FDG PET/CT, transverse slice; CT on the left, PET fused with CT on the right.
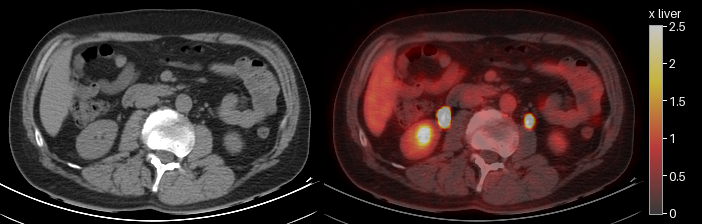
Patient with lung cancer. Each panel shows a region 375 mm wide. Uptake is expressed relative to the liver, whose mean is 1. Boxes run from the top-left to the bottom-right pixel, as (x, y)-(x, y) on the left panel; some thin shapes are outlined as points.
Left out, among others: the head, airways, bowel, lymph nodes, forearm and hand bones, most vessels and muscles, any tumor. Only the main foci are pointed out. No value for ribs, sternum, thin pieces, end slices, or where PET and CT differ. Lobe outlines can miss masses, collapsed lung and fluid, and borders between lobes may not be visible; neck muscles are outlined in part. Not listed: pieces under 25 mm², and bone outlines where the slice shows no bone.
Abdomen.
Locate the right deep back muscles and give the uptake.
At (87, 161)-(153, 193); mean uptake 0.3 times the liver's.
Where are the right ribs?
At (36, 130)-(41, 146) and (68, 163)-(79, 168).
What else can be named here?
Inferior vena cava: (136, 95)-(158, 107)
Right psoas: (121, 113)-(140, 151); mean uptake 0.3 times the liver's
Vertebrae (parts of two levels): (143, 111)-(175, 132) and (148, 132)-(194, 157) and outline (153, 157) (164, 165) (170, 163) (178, 165) (172, 169) (167, 168) (163, 171) (155, 190) (153, 190) (153, 186) (157, 178) (157, 169) (151, 162)
Left deep back muscles: (161, 172)-(229, 203); mean uptake 0.3 times the liver's
Liver: (40, 47)-(72, 135); mean uptake on this slice 0.9 times the whole liver's mean
Left kidney: (224, 133)-(242, 152)
Right kidney: (75, 120)-(117, 158); mean uptake 1.3 times the liver's
Left psoas: (189, 127)-(210, 166); mean uptake 0.2 times the liver's
Aorta: (175, 94)-(191, 111); mean uptake 0.8 times the liver's
On PET there is increased uptake at (94, 127)-(105, 143) and (113, 107)-(126, 127), in or next to the right kidney (brightest of these: peak over 2.5 x liver, where the scale ends).
There is increased uptake at (201, 115)-(209, 127) (peak over 2.5 x liver, where the scale ends).